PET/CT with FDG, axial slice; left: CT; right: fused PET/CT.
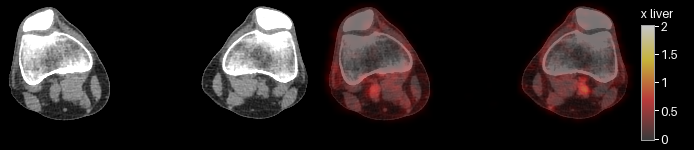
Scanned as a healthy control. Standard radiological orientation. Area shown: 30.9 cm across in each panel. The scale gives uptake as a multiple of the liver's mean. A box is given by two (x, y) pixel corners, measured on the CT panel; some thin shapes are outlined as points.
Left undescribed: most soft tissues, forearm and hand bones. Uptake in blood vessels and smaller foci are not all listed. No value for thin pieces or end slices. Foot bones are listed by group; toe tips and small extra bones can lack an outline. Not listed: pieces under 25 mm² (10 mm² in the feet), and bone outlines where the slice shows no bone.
Level of the knees.
Left femur (222, 30)-(297, 83): mean uptake 0.1 times the liver's. Right femur, (19, 31)-(92, 85), mean uptake 0.1 times the liver's. Left patella, (256, 8)-(290, 29), mean uptake 0.1 times the liver's. Right patella, (23, 10)-(53, 31), mean uptake 0.1 times the liver's.